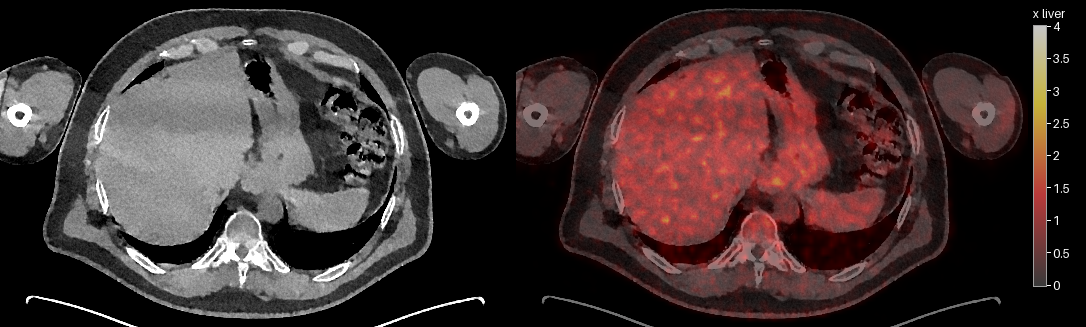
FDG PET/CT, axial slice; CT on the left, PET fused with CT on the right.
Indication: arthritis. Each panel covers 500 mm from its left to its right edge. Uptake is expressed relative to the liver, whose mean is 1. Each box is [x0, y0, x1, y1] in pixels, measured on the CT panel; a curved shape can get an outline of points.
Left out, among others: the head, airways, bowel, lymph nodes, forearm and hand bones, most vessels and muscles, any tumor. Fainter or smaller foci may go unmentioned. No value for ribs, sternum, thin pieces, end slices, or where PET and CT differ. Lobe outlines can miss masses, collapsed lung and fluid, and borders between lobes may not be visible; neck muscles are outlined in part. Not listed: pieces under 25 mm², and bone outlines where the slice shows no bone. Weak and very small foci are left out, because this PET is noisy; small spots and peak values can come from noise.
Lower chest and upper abdomen.
Liver [98, 50, 252, 246]: here 1.1 times the whole liver's mean. Left lower lobe [275, 203, 387, 269]: mean uptake 0.3 times the liver's. The right lower lobe is at outline 221,206 225,209 205,251 185,263 150,260 124,237 129,236 155,249 186,246 209,231. Right middle lobe: [132, 61, 160, 82]. The left upper lobe is at [362, 77, 381, 102]. Spleen [288, 187, 370, 232]: mean uptake 0.9 times the liver's. Stomach, [239, 58, 314, 185], mean uptake 1.0 times the liver's; in or next to it: peak uptake 2.2 times the liver's mean. The aorta is at [258, 195, 283, 221], mean uptake 0.7 times the liver's. The inferior vena cava is at [217, 173, 232, 184]. Left deep back muscles, [248, 268, 305, 295], mean uptake 0.4 times the liver's. Right deep back muscles, [172, 265, 237, 292], mean uptake 0.4 times the liver's. Left humerus, [457, 101, 479, 125], mean uptake 0.2 times the liver's. Right humerus [6, 103, 31, 126]: mean uptake 0.2 times the liver's. Vertebrae (parts of two levels) [212, 212, 272, 272] and [238, 265, 246, 288]: mean uptake 1.0 times the liver's. Right ribs at [95, 110, 108, 143] and [97, 181, 108, 213] and outline 218,240 224,245 218,255 208,265 192,269 191,266 207,254 and outline 127,248 142,254 144,258 165,272 152,272 147,269 129,255. Left ribs at [391, 116, 402, 153] and [381, 196, 394, 227] and [261, 242, 290, 272] and [312, 264, 348, 280].